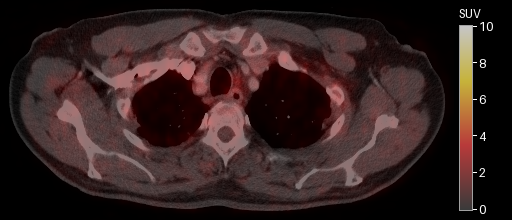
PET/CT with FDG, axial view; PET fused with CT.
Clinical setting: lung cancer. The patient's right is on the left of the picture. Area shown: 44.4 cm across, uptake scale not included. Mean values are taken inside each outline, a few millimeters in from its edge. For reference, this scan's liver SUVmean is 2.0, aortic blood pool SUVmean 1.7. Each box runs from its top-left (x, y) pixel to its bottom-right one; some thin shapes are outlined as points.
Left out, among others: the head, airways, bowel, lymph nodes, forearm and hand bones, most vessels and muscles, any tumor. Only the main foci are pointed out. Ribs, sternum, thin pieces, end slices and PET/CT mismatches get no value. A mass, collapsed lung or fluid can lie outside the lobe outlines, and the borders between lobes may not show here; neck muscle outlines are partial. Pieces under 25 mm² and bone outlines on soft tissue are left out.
Chest.
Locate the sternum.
At (203, 27) to (245, 42).
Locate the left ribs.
At (278, 52) to (304, 72) and (326, 87) to (343, 104) and (326, 116) to (343, 140).
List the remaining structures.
Vertebrae (parts of two levels): (215, 102) to (223, 108) and (201, 109) to (246, 163); mean SUV 1.1
Left clavicle: (243, 32) to (268, 55); mean SUV 1.1
Upper lobe of the left lung: (246, 65) to (328, 148); mean SUV 0.5, well below the liver
Right ribs: (146, 59) to (168, 83) and (117, 99) to (129, 117) and (200, 115) to (207, 128) and (124, 130) to (148, 149)
Left paraspinal muscles: (231, 150) to (265, 178); mean SUV 0.5
Right scapula: outline (65, 100) (76, 107) (86, 134) (94, 143) (103, 150) (116, 151) (134, 160) (149, 174) (119, 156) (98, 154) (93, 164) (100, 177) (90, 176) (88, 158) (77, 140) (74, 126) (61, 120) (56, 113); mean SUV 1.0
Upper lobe of the right lung: (134, 72) to (206, 146); mean SUV 0.7, well below the liver
Right clavicle: (178, 33) to (204, 56); mean SUV 1.2
Left scapula: outline (382, 114) (394, 115) (397, 124) (380, 130) (373, 145) (355, 159) (352, 167) (361, 179) (359, 182) (347, 184) (345, 171) (336, 168) (316, 171) (300, 187) (297, 186) (312, 168) (335, 167) (364, 147) (372, 136) (376, 119); mean SUV 0.8
Right paraspinal muscles: (183, 147) to (220, 177); mean SUV 0.7